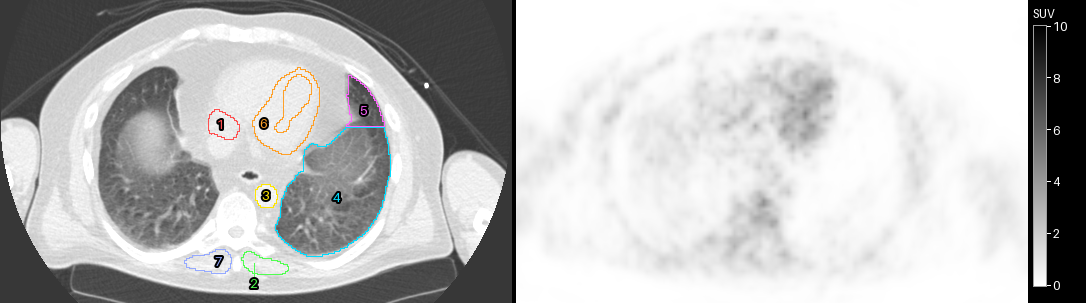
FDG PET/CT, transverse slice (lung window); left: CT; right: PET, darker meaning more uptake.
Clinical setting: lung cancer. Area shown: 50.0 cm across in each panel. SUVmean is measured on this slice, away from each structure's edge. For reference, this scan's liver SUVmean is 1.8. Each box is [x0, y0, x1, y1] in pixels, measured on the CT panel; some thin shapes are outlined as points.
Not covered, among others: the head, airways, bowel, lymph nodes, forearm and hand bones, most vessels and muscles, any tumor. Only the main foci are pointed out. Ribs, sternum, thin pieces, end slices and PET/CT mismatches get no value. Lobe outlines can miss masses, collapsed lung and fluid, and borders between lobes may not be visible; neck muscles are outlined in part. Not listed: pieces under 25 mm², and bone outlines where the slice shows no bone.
Thoracic level.
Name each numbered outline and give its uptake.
1: right atrium, mean SUV 1.6, similar to the liver
2: left paraspinal muscles, mean SUV 1.1
3: aorta, mean SUV 1.2, below the liver
4: lower lobe of the left lung, mean SUV 0.2, well below the liver
5: upper lobe of the left lung, mean SUV 0.1, well below the liver
6: heart muscle, mean SUV 2.4, above the liver
7: right paraspinal muscles, mean SUV 1.2
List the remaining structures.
Lower lobe of the right lung: [98, 129, 219, 248]; mean SUV 0.4, well below the liver
Middle lobe of the right lung: [100, 67, 182, 139]; mean SUV 0.3, well below the liver
Left ventricle: [275, 75, 310, 131]; mean SUV 3.5, above the liver
Right ventricle: [218, 60, 296, 119]; mean SUV 1.5, below the liver
IVC: [208, 135, 236, 157]
Left humerus: [474, 209, 491, 232]; mean SUV 0.9
Sternum: [227, 27, 255, 42]
Vertebrae (parts of two levels): [200, 194, 271, 256] and [234, 255, 239, 270]; mean SUV 2.1
Right ribs: [103, 67, 131, 90] and [84, 104, 97, 126] and [84, 152, 93, 182] and outline 211,221 214,221 214,230 204,236 197,249 156,262 132,256 106,227 106,224 110,226 121,240 137,251 160,254 188,243
Left ribs: [348, 66, 371, 86] and [386, 106, 399, 130] and [392, 155, 400, 182] and outline 381,221 380,230 374,239 347,262 333,268 315,267 309,263 340,257 364,240 and [258, 225, 264, 232]